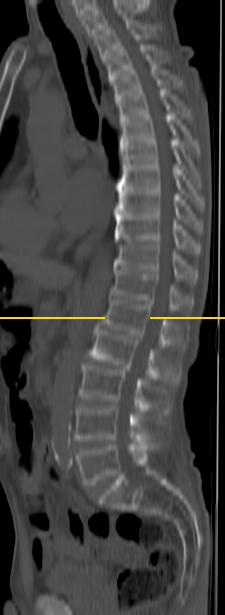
Sagittal CT along the spine; the yellow line, broken over the vertebra, marks the level of the next picture.
The line runs through the body of L1.
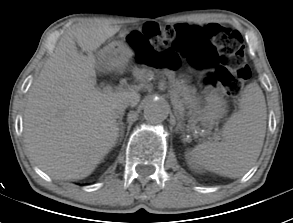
Transverse CT slice, soft-tissue window.
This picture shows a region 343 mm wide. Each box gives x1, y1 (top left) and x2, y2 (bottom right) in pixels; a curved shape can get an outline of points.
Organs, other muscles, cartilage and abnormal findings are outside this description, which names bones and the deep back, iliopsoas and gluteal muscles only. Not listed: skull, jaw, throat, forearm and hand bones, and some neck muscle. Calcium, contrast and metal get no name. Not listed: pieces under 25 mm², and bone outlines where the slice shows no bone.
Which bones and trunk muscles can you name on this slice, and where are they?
L1 at x1=124 y1=131 x2=168 y2=187. Left rib 9 at x1=263 y1=75 x2=271 y2=89. Left rib 10 at x1=269 y1=112 x2=275 y2=130. The left rib 11 is at x1=242 y1=168 x2=256 y2=181. The left rib 12 is at x1=195 y1=187 x2=216 y2=192. Right rib 9 at x1=22 y1=76 x2=30 y2=91. The right rib 10 is at x1=15 y1=116 x2=21 y2=134. The right rib 11 is at x1=35 y1=168 x2=49 y2=180. The right rib 12 is at x1=83 y1=184 x2=101 y2=191. Left paraspinal muscles: x1=149 y1=182 x2=203 y2=206. Right paraspinal muscles: x1=84 y1=181 x2=138 y2=203.